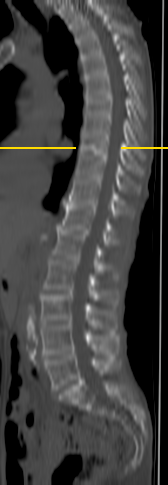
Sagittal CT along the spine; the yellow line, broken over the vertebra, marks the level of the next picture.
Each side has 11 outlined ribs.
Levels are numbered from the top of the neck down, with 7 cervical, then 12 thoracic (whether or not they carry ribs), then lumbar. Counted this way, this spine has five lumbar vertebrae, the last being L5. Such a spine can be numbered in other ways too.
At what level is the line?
The slice is at T9.
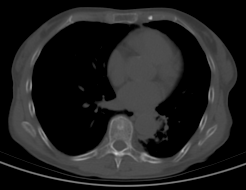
Axial CT, bone window.
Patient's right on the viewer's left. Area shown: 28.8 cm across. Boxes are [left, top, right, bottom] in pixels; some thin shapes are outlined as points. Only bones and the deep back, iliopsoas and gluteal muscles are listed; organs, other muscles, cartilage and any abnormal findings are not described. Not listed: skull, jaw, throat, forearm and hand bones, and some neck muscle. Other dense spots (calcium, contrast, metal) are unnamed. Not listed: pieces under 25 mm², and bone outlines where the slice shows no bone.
The part of T8 is at [115, 157, 120, 166]. T9 vertebra at [97, 117, 141, 161]. The left 4th rib is at [176, 20, 192, 32]. Left 5th rib at [207, 56, 214, 71]. The left 6th rib is at [208, 88, 213, 103]. Left 7th rib: [199, 114, 206, 130]. Left 8th rib: [174, 142, 190, 161]. The left 9th rib is at [139, 152, 161, 163]. Right 4th rib at [60, 18, 71, 28]. The right 5th rib is at [30, 48, 39, 65]. The right 6th rib is at [26, 80, 30, 92]. The right 7th rib is at [29, 102, 34, 116]. Right 8th rib: [38, 128, 50, 148]. Right 9th rib: [72, 148, 101, 160]. Sternum at [111, 13, 137, 22]. Left scapula at [198, 126, 216, 144]. Right scapula at [22, 122, 34, 135]. Left deep back muscles: [121, 158, 153, 172]. Right deep back muscles at [88, 156, 114, 170].